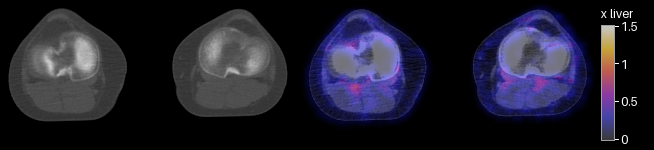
FDG PET/CT, axial slice (bone window); left: CT; right: fused PET/CT.
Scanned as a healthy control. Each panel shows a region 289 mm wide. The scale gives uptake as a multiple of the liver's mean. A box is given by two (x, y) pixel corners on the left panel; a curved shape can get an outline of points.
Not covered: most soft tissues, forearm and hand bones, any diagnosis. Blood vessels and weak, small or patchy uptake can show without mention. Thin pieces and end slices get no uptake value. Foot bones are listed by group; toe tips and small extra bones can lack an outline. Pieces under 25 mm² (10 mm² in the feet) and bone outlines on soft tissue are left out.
At or near the knees.
The left tibia is at (199, 28)-(269, 77), about 0.1 x liver. The right tibia is at (29, 32)-(99, 80), about 0.1 x liver.